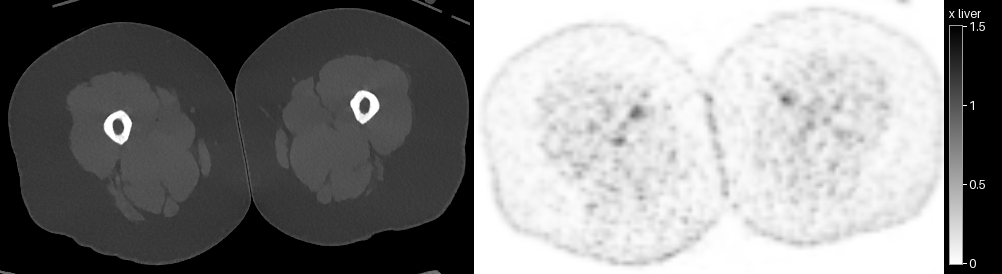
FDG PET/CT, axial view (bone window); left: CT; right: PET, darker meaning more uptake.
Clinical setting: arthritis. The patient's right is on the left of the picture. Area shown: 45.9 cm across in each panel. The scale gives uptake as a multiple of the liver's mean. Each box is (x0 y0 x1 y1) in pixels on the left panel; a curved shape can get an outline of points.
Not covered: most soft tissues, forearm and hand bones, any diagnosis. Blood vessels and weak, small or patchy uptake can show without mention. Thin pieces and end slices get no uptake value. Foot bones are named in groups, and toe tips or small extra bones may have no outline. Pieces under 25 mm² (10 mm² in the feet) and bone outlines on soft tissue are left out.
The slice passes through the thighs.
[{"structure": "left femur", "location": "(351 88 379 124)", "uptake": "mean uptake 0.2 times the liver's"}, {"structure": "right femur", "location": "(102 108 132 144)", "uptake": "mean uptake 0.2 times the liver's"}]